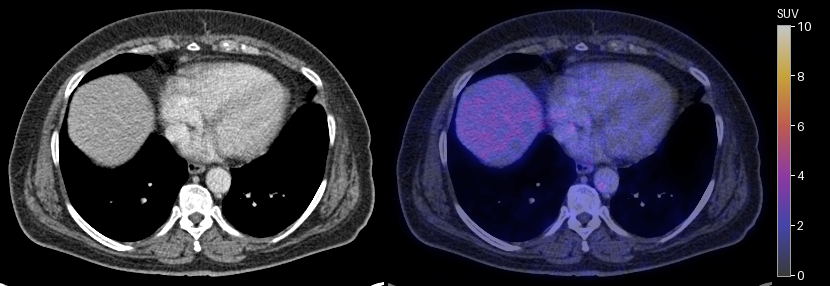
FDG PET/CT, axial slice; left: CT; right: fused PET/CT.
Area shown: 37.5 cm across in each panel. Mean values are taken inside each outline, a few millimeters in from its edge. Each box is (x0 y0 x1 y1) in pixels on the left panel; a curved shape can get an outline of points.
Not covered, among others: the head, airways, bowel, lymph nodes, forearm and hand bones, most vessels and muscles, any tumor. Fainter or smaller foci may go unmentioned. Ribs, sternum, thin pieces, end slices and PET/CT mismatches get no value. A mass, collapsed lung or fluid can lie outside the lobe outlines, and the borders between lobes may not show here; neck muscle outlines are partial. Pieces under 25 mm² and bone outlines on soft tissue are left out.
Lower chest and upper abdomen.
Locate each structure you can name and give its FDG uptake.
Outlined structures:
Liver: (68 75 153 164); mean SUV 2.5
Lower lobe of the left lung: (223 103 328 236); mean SUV 0.3, well below the liver
Lower lobe of the right lung: (60 123 187 241); mean SUV 0.5, well below the liver
Middle lobe of the right lung: (83 54 151 80)
Upper lobe of the left lung: (308 89 314 99)
Heart muscle: (211 80 290 156); mean SUV 1.4, below the liver
Left atrium: (186 135 227 156)
Right atrium: (160 85 202 140); mean SUV 1.9, below the liver
Left ventricle: (215 95 273 147); mean SUV 1.5, below the liver
Right ventricle: (183 63 273 113); mean SUV 1.5, below the liver
Aorta: (206 168 230 193); mean SUV 1.9, below the liver
IVC: (165 129 173 140)
Left paraspinal muscles: (202 231 241 256); mean SUV 1.0
Right paraspinal muscles: (154 232 191 257); mean SUV 1.0
Vertebrae (parts of three levels): (179 185 211 225) and (179 223 211 238) and (195 242 200 250)
Right ribs: (65 72 80 97) and (52 132 57 165) and outline 68,205 101,235 112,242 133,248 117,250 98,241 75,221 and (157 207 179 237)
Left ribs: (303 68 321 85) and (328 115 334 144) and outline 323,181 325,181 324,190 318,202 301,224 278,241 272,242 274,238 281,237 299,221 and (212 206 236 235)